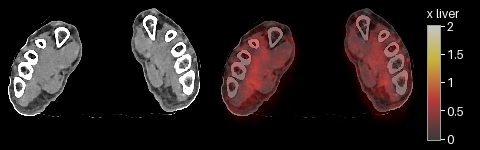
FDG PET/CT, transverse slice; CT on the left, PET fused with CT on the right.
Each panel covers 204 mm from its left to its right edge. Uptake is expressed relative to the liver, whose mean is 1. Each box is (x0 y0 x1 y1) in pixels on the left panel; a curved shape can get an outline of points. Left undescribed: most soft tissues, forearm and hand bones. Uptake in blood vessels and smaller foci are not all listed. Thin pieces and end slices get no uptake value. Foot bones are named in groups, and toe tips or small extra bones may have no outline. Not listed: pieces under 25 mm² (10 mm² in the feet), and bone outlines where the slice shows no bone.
Ankle or foot level.
The left metatarsal bones are at (165 30 194 95) and (143 14 157 39), mean uptake 0.2 times the liver's. Right metatarsal bones, outline 36,39 44,39 45,45 38,50 38,61 33,65 32,76 25,80 24,92 16,96 13,80 17,75 17,65 26,51 36,47 and (54 27 70 45), mean uptake 0.2 times the liver's.